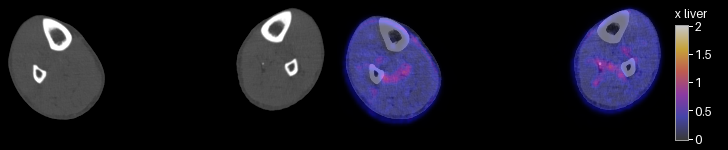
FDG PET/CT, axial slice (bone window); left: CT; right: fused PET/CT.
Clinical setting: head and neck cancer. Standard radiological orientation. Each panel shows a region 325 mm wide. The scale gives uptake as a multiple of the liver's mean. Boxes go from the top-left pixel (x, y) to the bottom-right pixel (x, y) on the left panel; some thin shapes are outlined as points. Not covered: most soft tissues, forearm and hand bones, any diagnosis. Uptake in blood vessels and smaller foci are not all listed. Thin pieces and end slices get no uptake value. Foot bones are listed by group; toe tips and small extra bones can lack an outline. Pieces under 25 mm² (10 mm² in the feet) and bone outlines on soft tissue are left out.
Lower legs.
| Structure | Location | Uptake |
|---|---|---|
| left fibula | (284, 58) to (297, 76) | - |
| right fibula | (32, 64) to (46, 83) | - |
| left tibia | (260, 10) to (292, 43) | about 0.1 x liver |
| right tibia | (42, 17) to (71, 52) | about 0.1 x liver |